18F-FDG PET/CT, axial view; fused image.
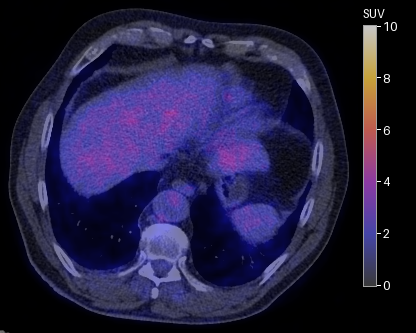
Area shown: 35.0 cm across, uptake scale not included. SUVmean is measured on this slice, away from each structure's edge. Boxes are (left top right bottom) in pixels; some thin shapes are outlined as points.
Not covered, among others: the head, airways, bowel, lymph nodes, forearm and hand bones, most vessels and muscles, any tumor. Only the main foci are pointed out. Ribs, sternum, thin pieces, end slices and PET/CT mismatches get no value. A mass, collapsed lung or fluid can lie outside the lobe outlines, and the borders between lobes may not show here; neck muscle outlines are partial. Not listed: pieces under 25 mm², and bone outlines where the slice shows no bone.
Level of the lung bases and upper abdomen.
Liver (60 65 218 191) and (210 149 267 175): SUVmean 2.6. Left lower lobe, (191 185 309 287), SUVmean 0.8, well below the liver. Right lower lobe (47 108 158 270): SUVmean 0.8, well below the liver. Right middle lobe at outline 110,46 112,50 109,58 82,79 65,102 68,88 77,75. Left upper lobe, (284 83 312 136), SUVmean 0.7, well below the liver. Spleen, (233 203 278 238), SUVmean 2.3, similar to the liver. The stomach is at (224 171 247 204), SUVmean 1.1, below the liver. Myocardium: (227 111 259 142). Aorta, (153 189 189 221), SUVmean 2.1, below the liver. Inferior vena cava, (140 149 167 170), SUVmean 2.4, similar to the liver. The left deep back muscles are at (160 283 216 312), SUVmean 1.0. Right deep back muscles, (96 277 149 301), SUVmean 0.9. Sternum: (187 36 195 42) and (204 39 211 46). Vertebrae (parts of three levels) at (142 225 187 244) and (147 254 164 258) and (144 263 152 272) and (139 268 179 284) and (170 268 178 273) and (151 288 156 298). Right ribs at outline 92,47 97,47 100,53 89,64 71,75 77,63 and (42 114 52 148) and (39 182 47 209) and (54 245 80 276) and (118 252 143 276). Left ribs at (298 79 309 93) and (312 142 321 175) and (299 199 312 223) and (260 255 285 283) and (179 258 210 291).